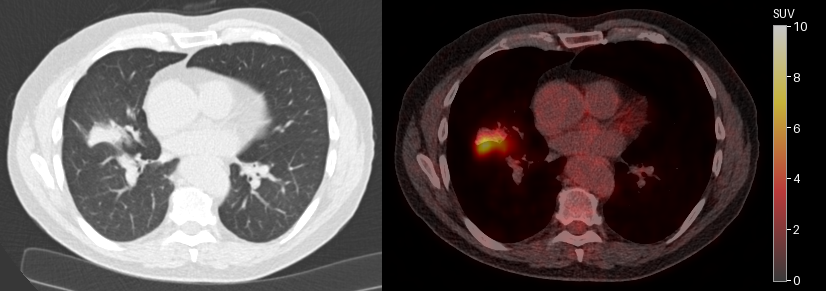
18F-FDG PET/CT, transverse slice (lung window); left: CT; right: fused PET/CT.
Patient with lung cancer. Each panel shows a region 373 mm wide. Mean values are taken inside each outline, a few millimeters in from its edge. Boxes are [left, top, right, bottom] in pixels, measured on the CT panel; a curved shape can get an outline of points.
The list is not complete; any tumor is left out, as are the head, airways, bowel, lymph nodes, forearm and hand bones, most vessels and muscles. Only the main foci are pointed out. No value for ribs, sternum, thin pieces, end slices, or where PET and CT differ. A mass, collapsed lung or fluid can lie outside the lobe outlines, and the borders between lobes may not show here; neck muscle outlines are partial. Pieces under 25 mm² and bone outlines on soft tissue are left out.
Chest.
Lower lobe of the left lung [219, 141, 329, 243]: mean SUV 0.5. Lower lobe of the right lung, [62, 137, 179, 241] and [148, 142, 158, 151], mean SUV 0.5. Middle lobe of the right lung, [62, 62, 158, 138] and [143, 128, 158, 148], mean SUV 0.4. Upper lobe of the left lung, [186, 42, 329, 155], mean SUV 0.2. The upper lobe of the right lung is at [94, 48, 185, 72], mean SUV 0.3. Heart muscle at [246, 108, 265, 130]. Left atrium [174, 130, 235, 160]: mean SUV 1.5. The aorta is at [153, 82, 196, 124] and [180, 157, 229, 197], mean SUV 1.6. The pulmonary trunk is at [199, 81, 232, 115], mean SUV 1.4. Left paraspinal muscles, [199, 245, 247, 264], mean SUV 0.8. Right paraspinal muscles [142, 244, 187, 263]: mean SUV 0.8. Right scapula, [31, 154, 53, 187], mean SUV 0.9. Sternum at [175, 31, 216, 47]. Vertebrae (parts of two levels) [173, 188, 209, 224] and [160, 231, 215, 246] and [190, 248, 196, 260]: mean SUV 1.8. The right ribs are at [93, 40, 121, 60] and [59, 82, 72, 106] and [53, 119, 61, 143] and [54, 156, 62, 188] and outline 80,219 103,239 117,244 121,248 111,249 96,243 83,229 79,222. Left ribs at [269, 35, 280, 44] and [311, 63, 328, 98] and [330, 118, 338, 140] and [327, 151, 335, 174] and [281, 199, 317, 242].
There is a focus of increased uptake in the right lung field (SUV up to 8.4 here), at [88, 129, 126, 156].